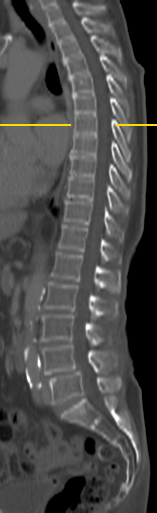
Sagittal CT along the spine; the yellow line, broken over the vertebra, marks the level of the next picture.
The slice is at T7.
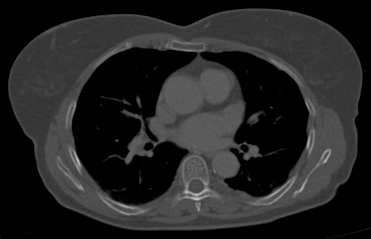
Transverse CT slice, bone window.
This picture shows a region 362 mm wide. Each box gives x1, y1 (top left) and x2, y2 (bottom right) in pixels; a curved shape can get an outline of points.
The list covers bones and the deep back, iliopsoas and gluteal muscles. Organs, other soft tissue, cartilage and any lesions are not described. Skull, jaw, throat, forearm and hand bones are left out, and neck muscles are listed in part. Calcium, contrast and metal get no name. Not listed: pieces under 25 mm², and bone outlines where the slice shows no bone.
The part of T6 is at x1=196 y1=203 x2=200 y2=209. T7 vertebra at outline 193,155 203,158 209,176 207,186 223,195 223,202 207,195 198,200 185,197 173,205 171,203 176,193 185,188 182,164. The left 4th rib is at x1=271 y1=59 x2=300 y2=85. The left 5th rib is at x1=305 y1=99 x2=315 y2=115. Left 6th rib at x1=307 y1=130 x2=313 y2=155. Left 7th rib: outline 294,176 292,185 277,200 266,205 250,203 280,189. The right 4th rib is at x1=94 y1=43 x2=130 y2=68. Right 5th rib at x1=65 y1=101 x2=75 y2=128. The right 6th rib is at x1=70 y1=146 x2=81 y2=174. Right 7th rib at outline 100,196 106,196 124,206 148,208 138,214 124,214 104,202. Sternum: x1=169 y1=40 x2=205 y2=51. Left scapula at x1=293 y1=149 x2=330 y2=195. The right scapula is at x1=57 y1=157 x2=82 y2=189. Left deep back muscles at x1=204 y1=200 x2=235 y2=214. Right deep back muscles: x1=162 y1=200 x2=193 y2=215.